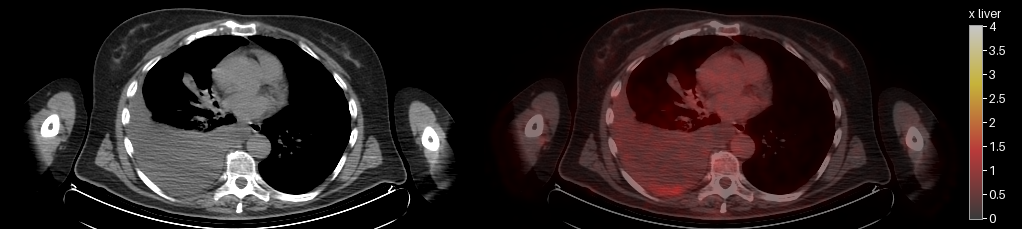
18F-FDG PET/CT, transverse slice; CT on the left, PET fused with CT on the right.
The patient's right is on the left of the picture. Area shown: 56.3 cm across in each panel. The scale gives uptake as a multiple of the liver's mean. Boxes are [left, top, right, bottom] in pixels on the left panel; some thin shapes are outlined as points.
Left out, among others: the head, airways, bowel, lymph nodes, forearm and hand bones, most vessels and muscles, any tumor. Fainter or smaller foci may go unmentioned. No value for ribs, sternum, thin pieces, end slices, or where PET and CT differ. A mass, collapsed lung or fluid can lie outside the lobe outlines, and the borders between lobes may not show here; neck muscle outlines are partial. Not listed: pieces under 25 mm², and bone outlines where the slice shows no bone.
The slice passes through the chest.
The lower lobe of the left lung is at [259, 110, 349, 194], about 0.2 x liver. Middle lobe of the right lung [144, 60, 188, 114] and [155, 111, 165, 118]: about 0.3 x liver. Upper lobe of the left lung, [252, 36, 348, 123], about 0.2 x liver. Upper lobe of the right lung [164, 36, 245, 86]: about 0.2 x liver. Left atrium, [225, 88, 270, 118], about 0.7 x liver. The right atrium is at [213, 60, 230, 87], about 0.8 x liver. The aorta is at [230, 56, 257, 85] and [246, 134, 271, 158], about 0.7 x liver. The right ventricular outflow tract where it becomes the main pulmonary artery is at [260, 55, 280, 82]. Left paraspinal muscles: [244, 197, 276, 209]. Right paraspinal muscles [203, 195, 236, 209]: about 0.3 x liver. The left humerus is at [422, 127, 438, 150], about 0.2 x liver. The right humerus is at [41, 114, 59, 136], about 0.2 x liver. The sternum is at [232, 23, 255, 35]. Vertebrae (parts of two levels), [214, 152, 268, 200] and [237, 204, 240, 211], about 0.6 x liver. Right ribs at [143, 57, 159, 71] and [127, 82, 135, 96] and [122, 109, 128, 124] and [125, 138, 132, 156] and [137, 171, 173, 200] and [220, 174, 226, 181]. The left ribs are at [303, 46, 317, 58] and [334, 74, 346, 89] and [349, 101, 356, 117] and [349, 129, 356, 146] and [332, 156, 345, 179] and outline 257,175 266,185 277,192 295,196 317,193 306,200 280,199 257,182.